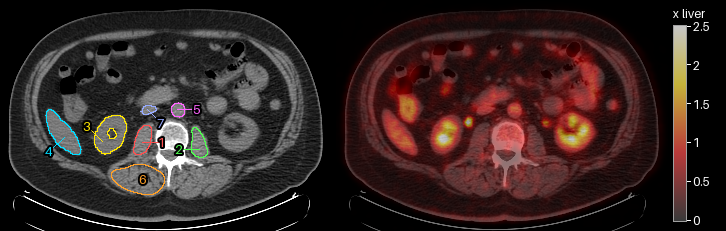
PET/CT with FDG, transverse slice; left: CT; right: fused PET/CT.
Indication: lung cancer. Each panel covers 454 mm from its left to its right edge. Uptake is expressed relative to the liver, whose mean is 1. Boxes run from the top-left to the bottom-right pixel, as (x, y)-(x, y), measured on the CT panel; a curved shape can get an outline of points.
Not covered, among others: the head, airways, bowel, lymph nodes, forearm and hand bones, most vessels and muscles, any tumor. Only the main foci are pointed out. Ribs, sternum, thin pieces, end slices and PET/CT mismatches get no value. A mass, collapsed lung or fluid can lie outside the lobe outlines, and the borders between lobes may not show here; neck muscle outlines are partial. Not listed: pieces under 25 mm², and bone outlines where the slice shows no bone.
Abdominal level.
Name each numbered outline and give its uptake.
1: right psoas, mean uptake 0.4 times the liver's
2: left psoas, mean uptake 0.3 times the liver's
3: right kidney, mean uptake 1.3 times the liver's
4: liver, here 1.0 times the whole liver's mean
5: aorta, mean uptake 1.1 times the liver's
6: right deep back muscles, mean uptake 0.3 times the liver's
7: inferior vena cava
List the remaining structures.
Left kidney: (218, 113)-(258, 151); mean uptake 1.5 times the liver's
Left deep back muscles: (174, 163)-(229, 197); mean uptake 0.3 times the liver's
Vertebra: outline (169, 122) (177, 123) (185, 129) (187, 143) (183, 154) (200, 165) (187, 162) (174, 164) (170, 169) (168, 182) (168, 168) (164, 163) (157, 161) (157, 155) (171, 162) (180, 153) (175, 149) (160, 149) (156, 142) (156, 134) (159, 127); mean uptake 0.8 times the liver's
On PET there is increased uptake at (230, 136)-(239, 142) and (245, 128)-(249, 134), in or next to the left kidney (highest among them: peak over 2.5 x liver, where the scale ends). Increased uptake in or close to the right kidney lies at (102, 134)-(112, 143) and (130, 119)-(134, 124); brightest of these: peak over 2.5 x liver, where the scale ends.